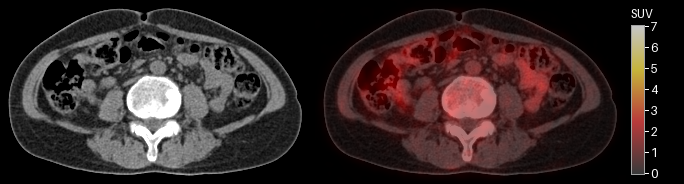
FDG PET/CT, axial view; left: CT; right: fused PET/CT.
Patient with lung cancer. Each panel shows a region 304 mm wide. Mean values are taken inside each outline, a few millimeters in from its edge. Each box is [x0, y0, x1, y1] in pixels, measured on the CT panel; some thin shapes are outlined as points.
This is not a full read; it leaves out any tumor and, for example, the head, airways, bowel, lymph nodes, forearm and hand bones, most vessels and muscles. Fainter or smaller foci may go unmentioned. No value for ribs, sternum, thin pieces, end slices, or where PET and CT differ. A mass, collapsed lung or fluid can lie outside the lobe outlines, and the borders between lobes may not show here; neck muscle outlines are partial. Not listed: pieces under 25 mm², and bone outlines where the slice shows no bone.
Abdomen.
Aorta: [149, 61, 165, 74]. The left deep back muscles are at [160, 132, 215, 166], SUVmean about 0.6. Right deep back muscles, [91, 133, 145, 166], SUVmean about 0.7. The left psoas is at [183, 86, 207, 117], SUVmean about 0.8. The right psoas is at [99, 89, 122, 120], SUVmean about 0.9. Vertebrae (parts of two levels) [126, 77, 180, 117] and [167, 121, 180, 133] and [130, 123, 134, 131] and outline 138,126 152,135 167,126 174,131 171,136 163,137 156,144 154,160 147,159 149,146 135,133: SUVmean about 1.8.